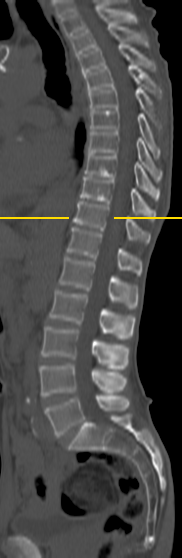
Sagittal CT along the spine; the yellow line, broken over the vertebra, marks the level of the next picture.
The line crosses the T11 vertebral body.
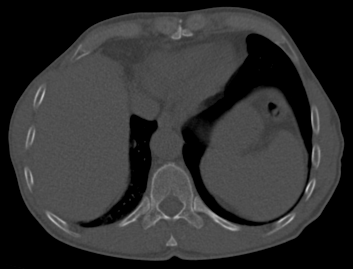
Transverse CT slice, bone window.
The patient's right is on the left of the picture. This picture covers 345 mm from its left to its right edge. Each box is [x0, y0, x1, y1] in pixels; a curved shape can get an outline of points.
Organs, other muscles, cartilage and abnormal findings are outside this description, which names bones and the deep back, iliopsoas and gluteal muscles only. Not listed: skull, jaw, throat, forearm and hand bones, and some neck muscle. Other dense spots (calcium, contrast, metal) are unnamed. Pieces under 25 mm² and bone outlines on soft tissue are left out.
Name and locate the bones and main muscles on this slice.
[{"structure": "part of T10", "location": "[166, 235, 176, 245]"}, {"structure": "T11 vertebra", "location": "[141, 164, 202, 228]"}, {"structure": "left 6th rib", "location": "[287, 49, 296, 60]"}, {"structure": "left 7th rib", "location": "[311, 107, 318, 132]"}, {"structure": "left 8th rib", "location": "[312, 146, 319, 168]"}, {"structure": "left 9th rib", "location": "[305, 179, 314, 199]"}, {"structure": "left 10th rib", "location": "[266, 213, 293, 234]"}, {"structure": "left 11th rib", "location": "outline 196,197 208,210 237,227 237,229 227,228 216,222 207,213 196,210 194,208"}, {"structure": "right 6th rib", "location": "[72, 45, 87, 59]"}, {"structure": "right 7th rib", "location": "[34, 86, 44, 108]"}, {"structure": "right 8th rib", "location": "[26, 127, 34, 147]"}, {"structure": "right 9th rib", "location": "[25, 167, 33, 190]"}, {"structure": "right 10th rib", "location": "[47, 212, 78, 235]"}, {"structure": "right 11th rib", "location": "[118, 198, 149, 226]"}, {"structure": "sternum", "location": "[171, 23, 191, 38]"}, {"structure": "left deep back muscles", "location": "[177, 224, 240, 249]"}, {"structure": "right deep back muscles", "location": "[108, 224, 167, 248]"}]